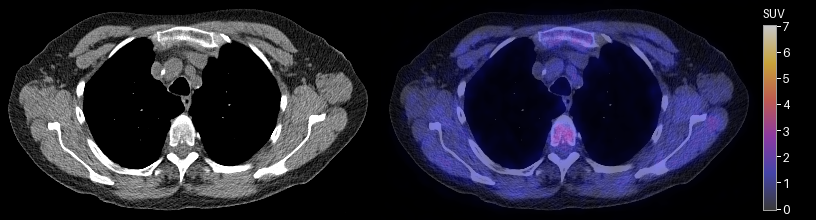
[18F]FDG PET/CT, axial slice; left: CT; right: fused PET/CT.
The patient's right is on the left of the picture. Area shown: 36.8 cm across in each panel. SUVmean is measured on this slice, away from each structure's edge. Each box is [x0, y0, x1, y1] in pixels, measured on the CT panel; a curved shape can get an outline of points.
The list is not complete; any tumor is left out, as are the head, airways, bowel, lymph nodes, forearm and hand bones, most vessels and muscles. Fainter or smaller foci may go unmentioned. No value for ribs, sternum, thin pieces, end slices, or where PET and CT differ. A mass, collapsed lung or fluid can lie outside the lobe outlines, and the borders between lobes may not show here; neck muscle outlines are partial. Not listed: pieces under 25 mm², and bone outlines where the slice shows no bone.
Thoracic level.
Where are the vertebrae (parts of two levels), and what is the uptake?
At [176, 114, 190, 121] and [170, 122, 195, 146] and [167, 153, 198, 179]; SUVmean about 2.3.
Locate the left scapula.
Outline 320,114 324,118 311,126 307,139 286,160 285,171 259,177 254,175 259,168 268,167 289,154 306,137 309,117.
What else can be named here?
Left deep back muscles: [187, 162, 212, 182]; SUVmean about 0.7
Right scapula: outline 51,122 59,124 61,141 67,149 96,173 109,178 112,182 93,180 87,168 61,146 57,132 48,128
Right deep back muscles: [153, 163, 178, 186]; SUVmean about 0.8
Left upper lobe: [190, 45, 280, 164]; SUVmean about 0.3
Left ribs: [250, 45, 270, 69] and [281, 96, 286, 110] and [271, 125, 280, 141] and [206, 160, 249, 172]
Right upper lobe: [83, 39, 183, 167]; SUVmean about 0.3
Sternum: [157, 26, 214, 46]
Right ribs: [110, 37, 133, 56] and [77, 82, 84, 96] and [76, 108, 84, 122] and [88, 140, 118, 172] and [119, 160, 160, 175]